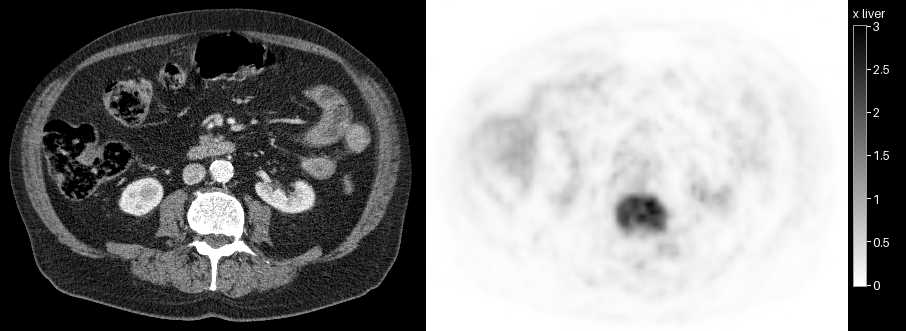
FDG PET/CT, axial slice; left: CT; right: PET, darker meaning more uptake.
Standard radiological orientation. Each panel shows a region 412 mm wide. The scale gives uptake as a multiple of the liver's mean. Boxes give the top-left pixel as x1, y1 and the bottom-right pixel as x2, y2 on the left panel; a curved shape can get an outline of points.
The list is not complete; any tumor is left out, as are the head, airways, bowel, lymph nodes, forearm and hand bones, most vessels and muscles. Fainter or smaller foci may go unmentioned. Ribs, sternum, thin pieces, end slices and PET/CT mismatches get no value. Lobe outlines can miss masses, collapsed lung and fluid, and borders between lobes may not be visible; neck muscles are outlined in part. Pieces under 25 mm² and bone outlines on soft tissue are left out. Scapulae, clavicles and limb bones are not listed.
The slice passes through the abdomen.
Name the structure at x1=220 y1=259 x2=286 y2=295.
Left deep back muscles, mean uptake 0.2 times the liver's.
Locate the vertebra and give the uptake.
At x1=187 y1=193 x2=243 y2=236 and outline 194,242 203,242 214,250 242,242 253,253 234,250 229,255 221,255 216,262 216,287 210,289 212,262 206,253 198,252; mean uptake 2.0 times the liver's.
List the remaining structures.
Right kidney: x1=118 y1=177 x2=162 y2=215; mean uptake 0.4 times the liver's
Left psoas: x1=247 y1=199 x2=269 y2=243; mean uptake 0.3 times the liver's
Inferior vena cava: x1=183 y1=164 x2=205 y2=184; mean uptake 0.5 times the liver's
Right psoas: x1=158 y1=191 x2=185 y2=236; mean uptake 0.2 times the liver's
Right deep back muscles: x1=135 y1=256 x2=208 y2=290; mean uptake 0.2 times the liver's
Left kidney: x1=255 y1=179 x2=314 y2=212; mean uptake 0.6 times the liver's
Aorta: x1=210 y1=160 x2=233 y2=181; mean uptake 0.5 times the liver's